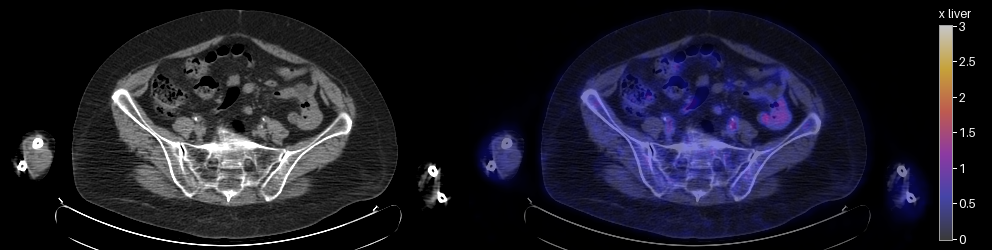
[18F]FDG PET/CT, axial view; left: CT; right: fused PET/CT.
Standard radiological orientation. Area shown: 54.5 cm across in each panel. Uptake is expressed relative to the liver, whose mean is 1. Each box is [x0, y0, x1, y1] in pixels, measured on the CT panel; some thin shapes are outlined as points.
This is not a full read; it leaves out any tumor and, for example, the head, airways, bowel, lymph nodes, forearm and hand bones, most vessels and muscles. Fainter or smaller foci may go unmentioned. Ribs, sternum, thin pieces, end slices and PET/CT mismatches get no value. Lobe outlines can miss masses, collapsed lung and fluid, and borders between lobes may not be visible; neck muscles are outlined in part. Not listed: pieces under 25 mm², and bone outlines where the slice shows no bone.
Pelvis.
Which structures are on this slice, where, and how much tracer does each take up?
On this slice:
Left iliac artery: [262, 117, 268, 122]
Right iliac artery: [194, 115, 202, 121]
Left iliac vein: [256, 127, 266, 136]
Right iliac vein: [194, 124, 202, 134]
Left deep back muscles: [235, 189, 258, 204]; mean uptake 0.3 times the liver's
Right deep back muscles: [199, 190, 223, 203]; mean uptake 0.3 times the liver's
Left gluteus maximus: [284, 179, 310, 196]; mean uptake 0.2 times the liver's
Right gluteus maximus: [134, 164, 178, 197]; mean uptake 0.3 times the liver's
Left gluteus medius: [291, 136, 345, 178]; mean uptake 0.3 times the liver's
Right gluteus medius: outline 114,110 124,114 155,144 166,161 165,172 132,150 120,137; mean uptake 0.4 times the liver's
Left psoas: [266, 121, 286, 141]; mean uptake 0.3 times the liver's
Left iliacus: [288, 136, 315, 149]
Right iliopsoas: [145, 117, 194, 140]; mean uptake 0.4 times the liver's
Left ilium: outline 343,113 351,121 348,132 331,137 303,154 290,170 280,192 271,200 266,200 262,186 279,166 285,152 296,151 312,143; mean uptake 0.5 times the liver's
Right ilium: outline 120,89 128,93 143,120 156,133 180,144 183,168 193,181 194,193 191,196 186,195 175,183 159,141 115,103 112,96; mean uptake 0.6 times the liver's
Sacrum: [182, 135, 284, 201]; mean uptake 0.5 times the liver's